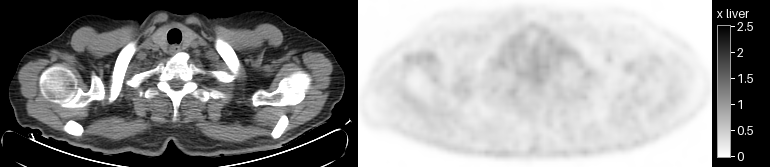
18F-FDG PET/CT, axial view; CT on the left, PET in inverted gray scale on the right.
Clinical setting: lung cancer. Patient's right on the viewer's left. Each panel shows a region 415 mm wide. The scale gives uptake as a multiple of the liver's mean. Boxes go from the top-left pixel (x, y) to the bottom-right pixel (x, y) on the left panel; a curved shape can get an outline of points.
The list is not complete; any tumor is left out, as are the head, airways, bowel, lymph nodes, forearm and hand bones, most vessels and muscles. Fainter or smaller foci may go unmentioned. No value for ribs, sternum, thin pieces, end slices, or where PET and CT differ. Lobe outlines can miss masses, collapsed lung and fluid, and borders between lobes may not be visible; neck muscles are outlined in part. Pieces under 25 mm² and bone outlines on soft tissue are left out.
The slice passes through the thoracic inlet.
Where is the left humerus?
At (283, 70) to (311, 98).
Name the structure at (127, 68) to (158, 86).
Right rib.
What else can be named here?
Left ribs: (212, 65) to (236, 81) and (209, 91) to (221, 97)
Right thyroid lobe: (152, 24) to (174, 50)
Right humerus: (40, 65) to (78, 106); mean uptake 0.2 times the liver's
Vertebrae (parts of three levels): (173, 54) to (182, 58) and (160, 57) to (191, 80) and outline (159, 83) (164, 83) (174, 91) (179, 91) (187, 85) (193, 84) (196, 87) (181, 97) (174, 116) (173, 102) (158, 87) and (145, 89) to (156, 97) and (194, 90) to (208, 101); mean uptake 0.8 times the liver's
Right scapula: (67, 76) to (105, 107) and (63, 120) to (82, 134); mean uptake 0.4 times the liver's
Left clavicle: (217, 42) to (238, 73)
Left deep back muscles: (181, 97) to (203, 118); mean uptake 0.4 times the liver's
Left scapula: (252, 80) to (301, 107) and (272, 116) to (288, 137); mean uptake 0.4 times the liver's
Right deep back muscles: (147, 94) to (170, 116); mean uptake 0.5 times the liver's
Left thyroid lobe: (175, 24) to (195, 48)
Right clavicle: outline (128, 46) (131, 46) (132, 53) (119, 93) (113, 101) (108, 102) (106, 97) (117, 60)